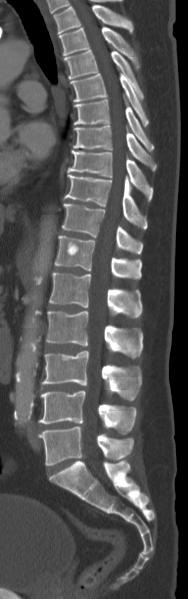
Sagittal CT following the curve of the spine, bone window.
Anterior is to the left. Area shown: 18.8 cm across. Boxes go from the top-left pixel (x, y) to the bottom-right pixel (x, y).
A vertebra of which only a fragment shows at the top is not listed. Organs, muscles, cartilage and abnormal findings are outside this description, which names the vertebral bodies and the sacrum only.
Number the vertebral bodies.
Vertebral levels from the top down:
- T2: (48, 0) to (62, 10) (cut by the top edge)
- T3: (56, 9) to (78, 30)
- T4: (61, 30) to (87, 53)
- T5: (68, 52) to (96, 77)
- T6: (73, 76) to (105, 99)
- T7: (78, 100) to (109, 123)
- T8: (77, 127) to (111, 149)
- T9: (73, 153) to (111, 176)
- T10: (70, 177) to (110, 204)
- T11: (64, 205) to (103, 234)
- T12: (56, 237) to (94, 269)
- L1: (50, 273) to (89, 306)
- L2: (47, 312) to (88, 344)
- L3: (45, 352) to (88, 384)
- L4: (43, 391) to (83, 423)
- L5: (43, 427) to (80, 464)
- Sacrum and coccyx: (50, 460) to (155, 587)